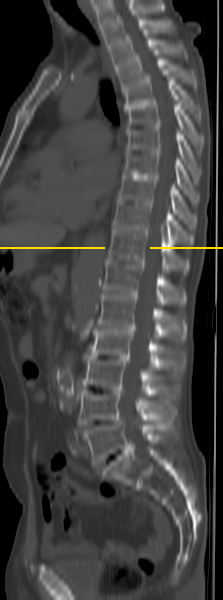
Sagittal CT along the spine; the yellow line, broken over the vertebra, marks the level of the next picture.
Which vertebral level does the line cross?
The line runs through the body of T11.
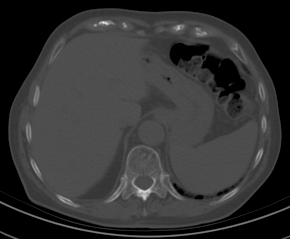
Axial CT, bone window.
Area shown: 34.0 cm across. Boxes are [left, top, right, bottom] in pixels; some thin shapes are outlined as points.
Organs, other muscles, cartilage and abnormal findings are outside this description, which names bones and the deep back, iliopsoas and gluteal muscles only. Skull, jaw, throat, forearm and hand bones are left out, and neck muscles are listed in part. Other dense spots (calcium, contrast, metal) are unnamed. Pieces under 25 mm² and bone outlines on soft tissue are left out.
[{"structure": "T11 vertebra", "location": "[122, 146, 165, 199]"}, {"structure": "left 6th rib", "location": "[234, 47, 246, 63]"}, {"structure": "left 7th rib", "location": "[259, 83, 264, 100]"}, {"structure": "left 8th rib", "location": "[261, 116, 265, 131]"}, {"structure": "left 9th rib", "location": "[254, 149, 262, 167]"}, {"structure": "left 10th rib", "location": "[211, 188, 238, 204]"}, {"structure": "left 11th rib", "location": "[165, 178, 183, 199]"}, {"structure": "right 6th rib", "location": "[50, 42, 62, 61]"}, {"structure": "right 7th rib", "location": "[34, 86, 38, 105]"}, {"structure": "right 8th rib", "location": "[26, 124, 30, 140]"}, {"structure": "right 9th rib", "location": "[30, 159, 41, 179]"}, {"structure": "right 10th rib", "location": "[56, 195, 78, 207]"}, {"structure": "right 11th rib", "location": "[104, 183, 123, 202]"}, {"structure": "left deep back muscles", "location": "[149, 198, 199, 216]"}, {"structure": "right deep back muscles", "location": "[95, 199, 140, 217]"}]